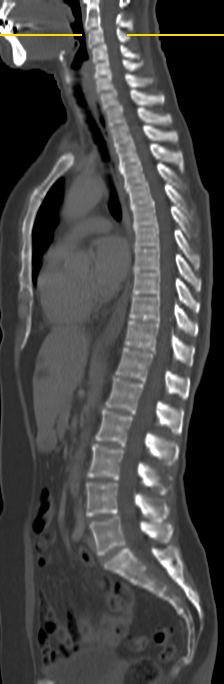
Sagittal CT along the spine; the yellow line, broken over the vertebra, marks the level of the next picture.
The line runs through the body of C3.
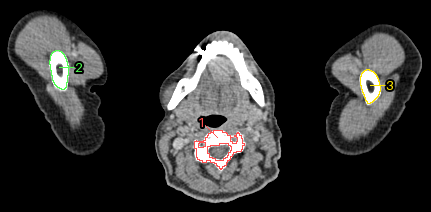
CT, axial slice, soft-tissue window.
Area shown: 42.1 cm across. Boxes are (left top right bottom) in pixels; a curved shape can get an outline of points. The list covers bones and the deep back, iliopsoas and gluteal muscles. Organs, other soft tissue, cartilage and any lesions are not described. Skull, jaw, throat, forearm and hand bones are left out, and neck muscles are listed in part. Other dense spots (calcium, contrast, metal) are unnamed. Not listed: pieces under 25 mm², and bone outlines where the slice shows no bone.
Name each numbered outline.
1: C3
2: right humerus
3: left humerus